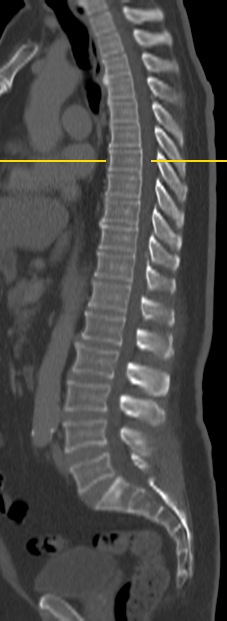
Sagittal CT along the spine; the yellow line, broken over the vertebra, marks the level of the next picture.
The line runs through the body of T7.
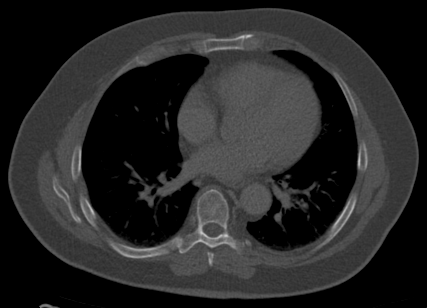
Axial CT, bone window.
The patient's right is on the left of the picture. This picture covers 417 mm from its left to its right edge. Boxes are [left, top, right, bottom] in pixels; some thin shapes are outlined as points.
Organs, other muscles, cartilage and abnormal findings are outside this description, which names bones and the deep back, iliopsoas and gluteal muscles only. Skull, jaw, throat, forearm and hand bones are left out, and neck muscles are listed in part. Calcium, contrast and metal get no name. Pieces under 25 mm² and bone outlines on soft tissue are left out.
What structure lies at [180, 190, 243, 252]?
T7 vertebra.
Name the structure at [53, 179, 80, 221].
Right scapula.
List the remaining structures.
Left 7th rib: outline 352,196 356,196 356,201 342,227 333,238 313,250 327,238 329,231
Left 6th rib: [358, 143, 366, 172]
Left deep back muscles: [215, 248, 254, 272]
Right deep back muscles: [172, 247, 206, 269]
Left 5th rib: [334, 73, 357, 115]
Sternum: [204, 36, 244, 51]
Right 6th rib: [81, 196, 97, 229]
Right 4th rib: [115, 57, 143, 76]
Right 7th rib: outline 178,236 182,237 180,244 168,253 139,258 123,255 110,244 114,242 130,248 154,248
Right 5th rib: [72, 147, 80, 179]
Part of T6: [207, 251, 212, 264]